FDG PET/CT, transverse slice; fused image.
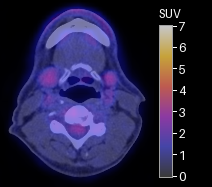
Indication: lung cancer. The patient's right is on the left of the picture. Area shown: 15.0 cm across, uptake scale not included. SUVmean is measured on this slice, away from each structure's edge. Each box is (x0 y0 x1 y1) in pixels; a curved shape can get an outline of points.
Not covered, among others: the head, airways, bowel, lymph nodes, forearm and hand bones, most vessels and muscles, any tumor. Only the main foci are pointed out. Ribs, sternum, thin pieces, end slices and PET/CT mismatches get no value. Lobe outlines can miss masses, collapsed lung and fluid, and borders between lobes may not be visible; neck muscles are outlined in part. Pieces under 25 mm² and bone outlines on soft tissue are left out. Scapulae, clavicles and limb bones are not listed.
Level of the middle cervical spine.
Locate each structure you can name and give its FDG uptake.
Anatomy and uptake:
Cervical vertebrae (parts of two levels): (67 106 88 122) and outline 89,112 92,116 91,122 95,125 103,123 105,131 102,135 93,133 87,136 77,148 65,133 50,128 50,123 55,120 63,126 70,137 82,139 90,130 89,124 83,125 89,118